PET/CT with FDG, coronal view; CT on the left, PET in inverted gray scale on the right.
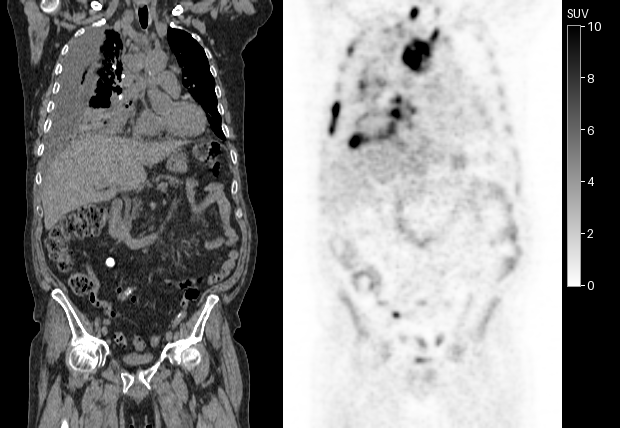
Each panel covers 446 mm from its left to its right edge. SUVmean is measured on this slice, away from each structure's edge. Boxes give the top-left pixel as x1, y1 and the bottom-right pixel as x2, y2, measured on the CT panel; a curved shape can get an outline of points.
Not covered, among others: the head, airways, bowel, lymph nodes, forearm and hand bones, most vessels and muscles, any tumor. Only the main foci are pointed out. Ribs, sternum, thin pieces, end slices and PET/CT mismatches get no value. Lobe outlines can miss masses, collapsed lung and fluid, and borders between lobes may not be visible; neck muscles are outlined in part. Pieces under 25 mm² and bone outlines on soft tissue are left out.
The plane lies in the middle of the trunk.
[{"structure": "bladder", "location": "x1=123 y1=353 x2=152 y2=363", "uptake": "SUV up to 5.7 here"}, {"structure": "liver", "location": "x1=42 y1=135 x2=183 y2=228", "uptake": "mean SUV 2.2 outside the focus"}, {"structure": "upper lobe of the left lung", "location": "outline 168,28 182,30 188,34 205,54 210,76 213,77 216,110 220,118 220,129 224,138 217,136 211,129 211,124 204,109 184,85 183,71 181,70 183,68 176,61 176,56 169,46", "uptake": "mean SUV 0.5, well below the liver"}, {"structure": "pancreas", "location": "x1=123 y1=197 x2=139 y2=222 and x1=164 y1=175 x2=182 y2=187", "uptake": "mean SUV 1.0, below the liver"}, {"structure": "stomach with its contents", "location": "x1=165 y1=148 x2=186 y2=172", "uptake": "mean SUV 2.7, above the liver"}, {"structure": "left lobe of the thyroid", "location": "x1=148 y1=9 x2=150 y2=23"}, {"structure": "right lobe of the thyroid", "location": "x1=135 y1=9 x2=136 y2=16"}, {"structure": "heart muscle", "location": "outline 176,99 193,101 202,109 207,118 206,129 202,134 194,138 181,138 180,136 171,136 164,129 162,118 174,130 182,131 183,133 194,133 202,125 199,113 191,106 176,108 173,104", "uptake": "mean SUV 1.5, below the liver"}, {"structure": "right atrium", "location": "x1=136 y1=109 x2=161 y2=134", "uptake": "mean SUV 1.8, below the liver"}, {"structure": "left ventricle", "location": "x1=162 y1=103 x2=201 y2=132", "uptake": "mean SUV 1.6, below the liver"}, {"structure": "aorta", "location": "x1=146 y1=53 x2=166 y2=74 and x1=147 y1=88 x2=168 y2=112", "uptake": "mean SUV 1.6, below the liver"}, {"structure": "left iliac artery", "location": "x1=171 y1=312 x2=184 y2=328"}, {"structure": "right iliac artery", "location": "x1=120 y1=287 x2=131 y2=299 and x1=103 y1=319 x2=109 y2=324"}, {"structure": "left external iliac or femoral vein", "location": "x1=165 y1=330 x2=171 y2=341"}, {"structure": "right iliac vein", "location": "x1=101 y1=325 x2=106 y2=335"}, {"structure": "IVC", "location": "x1=132 y1=128 x2=142 y2=140"}, {"structure": "portal or splenic vein", "location": "x1=156 y1=182 x2=166 y2=189 and x1=101 y1=184 x2=105 y2=185"}, {"structure": "pulmonary artery", "location": "x1=151 y1=71 x2=178 y2=97 and x1=124 y1=84 x2=145 y2=98", "uptake": "mean SUV 1.5, below the liver"}, {"structure": "right gluteus medius", "location": "x1=43 y1=310 x2=58 y2=348", "uptake": "mean SUV 0.8"}, {"structure": "left gluteus minimus", "location": "x1=206 y1=308 x2=218 y2=343", "uptake": "mean SUV 0.9"}, {"structure": "right gluteus minimus", "location": "x1=54 y1=302 x2=67 y2=344", "uptake": "mean SUV 0.8"}, {"structure": "left iliopsoas muscle", "location": "outline 202,304 204,307 191,331 185,337 176,339 174,337 175,330 196,312 and x1=193 y1=359 x2=208 y2=384", "uptake": "mean SUV 0.9"}, {"structure": "right iliopsoas muscle", "location": "x1=73 y1=306 x2=99 y2=337 and x1=71 y1=375 x2=81 y2=388", "uptake": "mean SUV 0.9"}, {"structure": "left pelvic bone around the acetabulum", "location": "outline 212,293 218,299 210,308 205,319 200,341 187,344 180,353 179,361 173,361 172,363 168,358 161,359 161,353 168,342 175,342 189,337 205,309 206,300", "uptake": "mean SUV 2.3"}, {"structure": "left pubis", "location": "x1=139 y1=362 x2=158 y2=389", "uptake": "mean SUV 2.5"}, {"structure": "right iliac bone and acetabulum", "location": "outline 56,287 63,293 83,329 91,336 103,340 106,345 107,354 102,365 98,365 98,359 92,350 85,346 71,344 72,332 66,312 51,294", "uptake": "mean SUV 2.0"}, {"structure": "right pubis", "location": "x1=121 y1=372 x2=132 y2=393", "uptake": "mean SUV 1.7"}, {"structure": "left clavicle", "location": "x1=172 y1=6 x2=182 y2=16"}, {"structure": "right clavicle", "location": "x1=90 y1=2 x2=100 y2=10"}, {"structure": "left femur", "location": "x1=182 y1=345 x2=199 y2=363", "uptake": "mean SUV 0.9"}, {"structure": "right femur", "location": "x1=68 y1=345 x2=97 y2=371 and x1=60 y1=419 x2=67 y2=427", "uptake": "mean SUV 1.0"}, {"structure": "right humerus", "location": "x1=41 y1=0 x2=58 y2=12", "uptake": "mean SUV 1.5"}, {"structure": "right ribs", "location": "x1=92 y1=19 x2=105 y2=25 and x1=75 y1=28 x2=83 y2=37 and x1=62 y1=45 x2=67 y2=53 and x1=56 y1=64 x2=60 y2=74 and x1=53 y1=83 x2=58 y2=93 and x1=47 y1=101 x2=53 y2=112 and x1=44 y1=120 x2=50 y2=132 and x1=38 y1=145 x2=42 y2=155 and x1=36 y1=173 x2=39 y2=183 and x1=37 y1=206 x2=41 y2=213"}, {"structure": "left ribs", "location": "x1=170 y1=23 x2=182 y2=29 and x1=192 y1=34 x2=199 y2=40 and x1=204 y1=49 x2=210 y2=57 and x1=209 y1=66 x2=215 y2=76 and x1=214 y1=86 x2=220 y2=97 and x1=217 y1=105 x2=222 y2=114 and x1=222 y1=124 x2=227 y2=136 and x1=230 y1=150 x2=235 y2=162 and x1=231 y1=180 x2=236 y2=192"}]
On PET there is increased uptake at x1=133 y1=359 x2=140 y2=361, in or next to the bladder (SUV up to 5.7 here).
An area of increased uptake lies in the chest, near the midline, next to the aorta, covering x1=117 y1=26 x2=157 y2=76; peak above the display maximum of SUV 10. Increased uptake in the chest, right of the midline covers x1=45 y1=99 x2=58 y2=136 (peak above the display maximum of SUV 10). An area of increased uptake lies in the chest, right of the midline, next to the liver, covering x1=64 y1=92 x2=135 y2=149; peak above the display maximum of SUV 10. Focal uptake in the lower neck, near the midline, at x1=125 y1=6 x2=136 y2=22: peak above the display maximum of SUV 10. Increased uptake in the chest, right of the midline covers x1=73 y1=68 x2=106 y2=104 (SUV up to 7.4 here). A focus of increased uptake lies in the chest, right of the midline, at x1=63 y1=41 x2=73 y2=57; SUV up to 7.3 here.
There is also increased uptake at x1=109 y1=312 x2=116 y2=316, x1=72 y1=272 x2=79 y2=277 and x1=228 y1=233 x2=231 y2=239 (highest among them: SUV up to 8.4 here), outside the named organs. Uptake is also increased at x1=137 y1=342 x2=139 y2=344 (SUV up to 4.3 here).